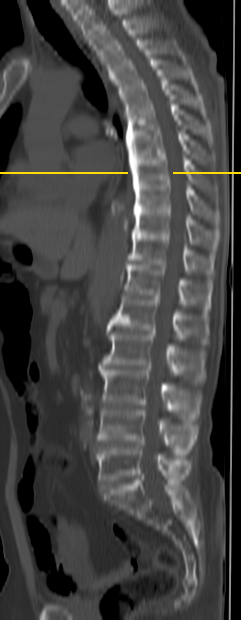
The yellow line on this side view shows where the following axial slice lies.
The line runs through the body of T8.
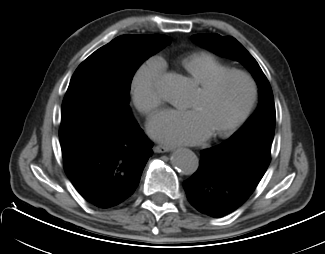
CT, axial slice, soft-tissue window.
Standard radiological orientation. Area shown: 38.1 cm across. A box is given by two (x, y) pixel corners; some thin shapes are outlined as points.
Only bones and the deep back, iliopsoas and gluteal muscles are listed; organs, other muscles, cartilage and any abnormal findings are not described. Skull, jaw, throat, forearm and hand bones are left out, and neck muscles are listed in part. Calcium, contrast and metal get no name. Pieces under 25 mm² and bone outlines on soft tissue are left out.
Structures:
- Part of T7: (153, 228)-(157, 233)
- T8 vertebra: (144, 161)-(178, 198) and (142, 202)-(176, 218)
- Left 4th rib: (253, 53)-(270, 78)
- Left 5th rib: (275, 102)-(281, 122)
- Left 6th rib: (271, 137)-(279, 156)
- Left 7th rib: (255, 170)-(271, 197)
- Left 8th rib: (210, 210)-(240, 224)
- Right 4th rib: (81, 41)-(102, 59)
- Right 5th rib: (59, 74)-(69, 93)
- Right 6th rib: (53, 106)-(59, 124)
- Right 7th rib: (53, 139)-(61, 164)
- Right 8th rib: (67, 183)-(92, 213)
- Sternum: (159, 19)-(191, 31)
- Left scapula: outline (291, 174) (293, 174) (293, 178) (287, 187) (272, 196) (266, 197) (271, 190)
- Right scapula: outline (32, 165) (38, 167) (62, 191) (57, 190) (39, 179) (35, 175)
- Left deep back muscles: (162, 215)-(195, 231)
- Right deep back muscles: (120, 211)-(152, 227)